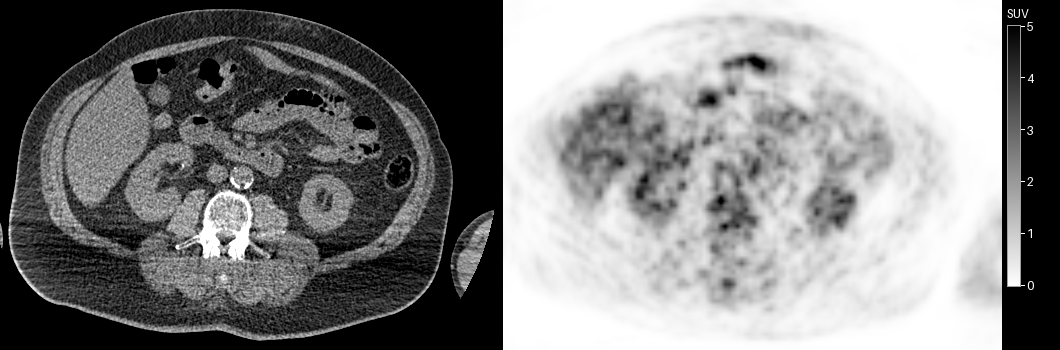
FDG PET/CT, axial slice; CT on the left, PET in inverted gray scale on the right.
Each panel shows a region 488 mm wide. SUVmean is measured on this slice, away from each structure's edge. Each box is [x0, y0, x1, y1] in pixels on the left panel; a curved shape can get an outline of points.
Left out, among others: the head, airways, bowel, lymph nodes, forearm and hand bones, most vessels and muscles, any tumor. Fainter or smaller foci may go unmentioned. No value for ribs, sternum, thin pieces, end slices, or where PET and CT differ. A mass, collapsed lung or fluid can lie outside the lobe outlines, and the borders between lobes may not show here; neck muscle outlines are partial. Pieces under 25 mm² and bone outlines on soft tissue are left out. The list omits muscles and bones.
Abdominal level.
Gallbladder at [148, 86, 169, 103]. The left kidney is at [299, 173, 352, 231], SUVmean 2.6. Right kidney [125, 143, 194, 220]: SUVmean 2.9. Liver, [65, 70, 149, 205], SUVmean 2.6. Pancreas: [216, 132, 234, 146]. Aorta [230, 164, 254, 186]: SUVmean 2.4. Inferior vena cava, [207, 164, 227, 182], SUVmean 2.3.
On PET there is increased uptake at [134, 187, 140, 197] and [138, 175, 144, 183], in or next to the right kidney (brightest of these: peak SUV 4.9 in this picture).
There is also increased uptake at [243, 56, 262, 69] (peak above SUV 5, the top of the scale), outside the named organs. Uptake is also increased at [199, 95, 212, 104] (peak above SUV 5, the top of the scale).